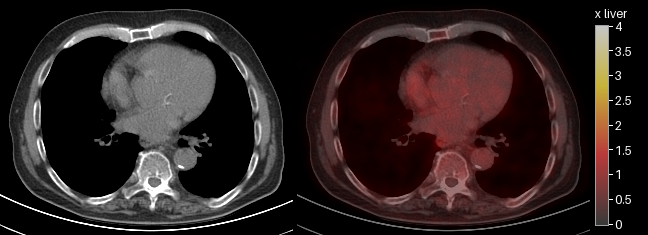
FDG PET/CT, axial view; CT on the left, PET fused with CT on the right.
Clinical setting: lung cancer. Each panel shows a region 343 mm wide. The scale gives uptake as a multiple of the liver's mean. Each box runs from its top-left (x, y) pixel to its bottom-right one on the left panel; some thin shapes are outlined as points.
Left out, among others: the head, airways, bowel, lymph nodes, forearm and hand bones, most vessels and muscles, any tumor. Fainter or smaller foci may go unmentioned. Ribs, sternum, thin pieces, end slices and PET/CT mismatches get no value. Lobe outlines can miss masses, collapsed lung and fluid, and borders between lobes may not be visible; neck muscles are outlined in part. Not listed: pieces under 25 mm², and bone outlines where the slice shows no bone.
The slice passes through the chest.
Left lower lobe, (179, 125) to (253, 197) and (179, 140) to (187, 146), mean uptake 0.2 times the liver's. The right lower lobe is at (47, 126) to (141, 196), mean uptake 0.3 times the liver's. Right middle lobe (40, 37) to (125, 151): mean uptake 0.2 times the liver's. Left upper lobe outline (181, 31) (200, 35) (230, 58) (242, 76) (247, 90) (252, 125) (190, 125) (210, 105) (216, 92) (218, 72) (215, 60) (206, 51) (177, 38) (176, 34): mean uptake 0.2 times the liver's. Myocardium, outline (191, 56) (205, 57) (210, 61) (215, 73) (215, 83) (205, 105) (189, 115) (185, 109) (197, 98) (203, 87) (202, 70) (196, 66) (190, 67) (176, 83) (168, 82) (164, 76), mean uptake 0.6 times the liver's. Left atrium (123, 97) to (183, 139): mean uptake 0.7 times the liver's. Right atrium (102, 61) to (132, 106): mean uptake 0.8 times the liver's. The left ventricle is at (160, 67) to (203, 109), mean uptake 0.7 times the liver's. Right ventricle (129, 45) to (189, 75): mean uptake 0.5 times the liver's. Aorta, (174, 148) to (196, 170) and (134, 76) to (155, 96), mean uptake 0.7 times the liver's. Left deep back muscles, (157, 197) to (195, 213), mean uptake 0.4 times the liver's. Right deep back muscles, (114, 194) to (148, 209), mean uptake 0.4 times the liver's. Sternum at (127, 28) to (153, 41). Vertebrae (parts of two levels) (124, 152) to (178, 199) and (150, 195) to (156, 206): mean uptake 0.7 times the liver's. The right ribs are at (38, 62) to (50, 84) and (34, 103) to (39, 127) and (38, 139) to (45, 159) and (49, 169) to (72, 196) and (90, 193) to (114, 203). Left ribs at (233, 57) to (247, 78) and (249, 90) to (256, 109) and (254, 123) to (260, 143) and (248, 155) to (257, 177) and (208, 189) to (237, 207).